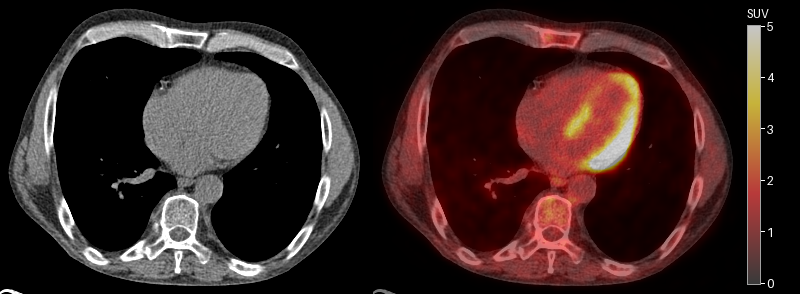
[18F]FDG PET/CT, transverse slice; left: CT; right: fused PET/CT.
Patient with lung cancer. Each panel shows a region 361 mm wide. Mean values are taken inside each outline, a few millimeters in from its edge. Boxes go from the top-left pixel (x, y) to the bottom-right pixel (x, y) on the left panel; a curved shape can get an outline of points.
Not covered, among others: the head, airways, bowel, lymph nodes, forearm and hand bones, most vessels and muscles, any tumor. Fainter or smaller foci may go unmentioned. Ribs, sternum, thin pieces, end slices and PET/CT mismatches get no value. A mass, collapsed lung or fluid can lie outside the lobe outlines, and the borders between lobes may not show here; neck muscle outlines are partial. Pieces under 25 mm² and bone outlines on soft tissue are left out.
The slice passes through the chest.
Structures:
- Left lower lobe: (212, 135) to (320, 260); SUVmean about 0.4
- Right lower lobe: (56, 130) to (176, 251); SUVmean about 0.7
- Right middle lobe: (53, 38) to (199, 150); SUVmean about 0.4
- Left upper lobe: outline (218, 53) (257, 54) (294, 71) (313, 96) (319, 113) (320, 154) (313, 144) (288, 134) (275, 134) (263, 141) (269, 130) (272, 109) (269, 84) (245, 64) (218, 58); SUVmean about 0.4
- Myocardium: outline (247, 71) (262, 76) (271, 91) (268, 121) (251, 154) (239, 163) (221, 166) (218, 161) (239, 151) (257, 129) (264, 106) (263, 88) (256, 80) (244, 78) (229, 90) (219, 112) (196, 134) (193, 122) (224, 84) (238, 73); over SUV 5, where the scale ends
- Left atrium: (172, 136) to (216, 174); SUVmean about 1.7
- Right atrium: (141, 91) to (191, 158); SUVmean about 1.2
- Left ventricle: (197, 79) to (263, 160); SUVmean about 2.3
- Right ventricle: (166, 65) to (237, 126); SUVmean about 1.4
- Aorta: (193, 175) to (223, 203); SUVmean about 1.3
- Left deep back muscles: (183, 255) to (225, 278); SUVmean about 0.9
- Right deep back muscles: (133, 253) to (172, 274); SUVmean about 1.1
- Sternum: (166, 29) to (207, 47)
- Vertebrae (parts of two levels): (147, 196) to (211, 263) and (175, 250) to (182, 272); SUVmean about 1.9
- Right ribs: (44, 90) to (55, 155) and (60, 199) to (74, 238) and (154, 225) to (158, 233) and (121, 240) to (148, 260) and (86, 248) to (108, 264)
- Left ribs: (280, 54) to (297, 69) and (321, 110) to (329, 152) and (315, 178) to (328, 210) and outline (309, 227) (311, 229) (302, 246) (291, 257) (286, 258) (289, 255) (287, 247) (297, 237) (298, 233) and (229, 259) to (260, 275)